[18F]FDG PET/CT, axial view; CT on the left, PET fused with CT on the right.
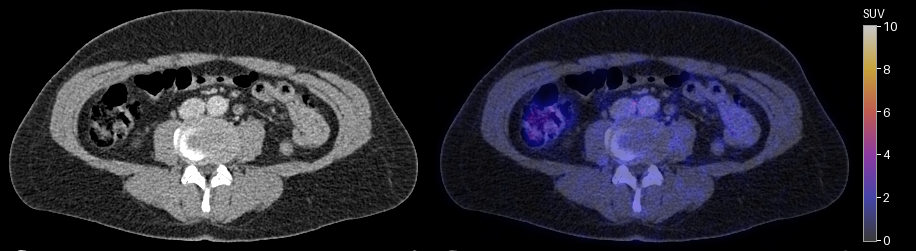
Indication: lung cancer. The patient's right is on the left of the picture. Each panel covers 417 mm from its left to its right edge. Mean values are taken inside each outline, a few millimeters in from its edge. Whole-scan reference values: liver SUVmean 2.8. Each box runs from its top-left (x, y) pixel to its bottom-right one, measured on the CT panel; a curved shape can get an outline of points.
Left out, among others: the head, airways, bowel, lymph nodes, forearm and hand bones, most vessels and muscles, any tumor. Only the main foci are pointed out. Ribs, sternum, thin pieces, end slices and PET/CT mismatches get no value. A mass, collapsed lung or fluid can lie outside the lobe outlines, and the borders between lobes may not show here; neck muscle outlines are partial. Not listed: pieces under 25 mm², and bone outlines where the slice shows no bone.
Abdominal level.
Aorta, (207, 96) to (227, 115), SUVmean 1.9, below the liver. Inferior vena cava, (179, 97) to (204, 118), SUVmean 1.6, below the liver. Left deep back muscles (215, 173) to (278, 220): SUVmean 1.0. Right deep back muscles (128, 176) to (200, 220): SUVmean 0.9. Left psoas (238, 120) to (263, 159): SUVmean 1.4. Right psoas, (153, 120) to (177, 163), SUVmean 1.2. Vertebrae (parts of two levels): (175, 130) to (180, 143) and (179, 142) to (203, 159) and (181, 165) to (197, 183) and (218, 165) to (231, 179) and (188, 173) to (204, 186) and (212, 174) to (227, 186) and (202, 191) to (209, 210).